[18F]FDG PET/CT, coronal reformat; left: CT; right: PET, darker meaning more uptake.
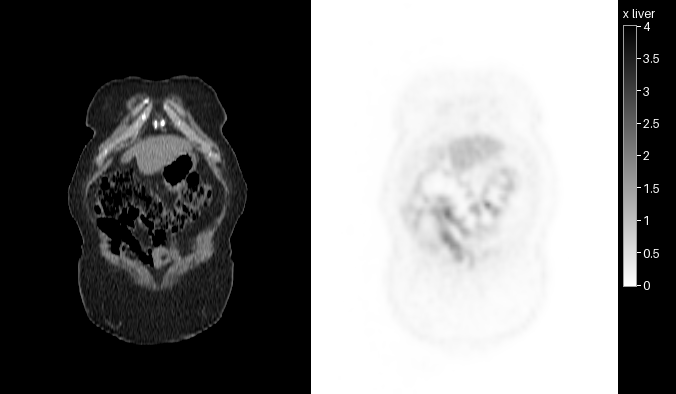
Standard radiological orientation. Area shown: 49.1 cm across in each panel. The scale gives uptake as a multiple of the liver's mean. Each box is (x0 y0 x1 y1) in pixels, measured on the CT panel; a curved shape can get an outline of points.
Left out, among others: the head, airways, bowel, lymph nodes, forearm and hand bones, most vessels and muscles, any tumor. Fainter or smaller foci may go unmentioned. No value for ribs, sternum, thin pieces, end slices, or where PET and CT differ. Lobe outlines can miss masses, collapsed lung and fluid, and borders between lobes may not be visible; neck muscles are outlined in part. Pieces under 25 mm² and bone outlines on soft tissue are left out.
The plane lies in the front part of the trunk.
| Structure | Location | Uptake |
|---|---|---|
| liver | (119 134 191 174) | here 0.8 times the whole liver's mean |
| stomach | (160 150 196 193) | mean uptake 0.4 times the liver's |